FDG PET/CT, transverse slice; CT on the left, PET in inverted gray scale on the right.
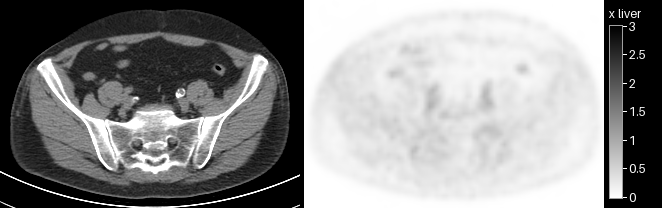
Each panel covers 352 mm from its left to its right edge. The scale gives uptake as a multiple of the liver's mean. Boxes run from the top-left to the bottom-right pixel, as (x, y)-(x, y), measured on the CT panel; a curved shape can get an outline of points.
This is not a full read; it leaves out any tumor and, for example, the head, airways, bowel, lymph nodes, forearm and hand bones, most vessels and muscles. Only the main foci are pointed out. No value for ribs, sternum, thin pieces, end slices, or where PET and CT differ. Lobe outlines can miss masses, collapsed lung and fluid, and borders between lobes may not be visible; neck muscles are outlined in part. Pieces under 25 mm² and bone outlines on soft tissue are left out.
Pelvis.
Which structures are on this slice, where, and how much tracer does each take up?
Left iliac artery at (176, 89)-(184, 96). Right iliac artery at (124, 87)-(132, 94). Left iliac vein: (179, 99)-(188, 110). Right iliac vein at (122, 95)-(129, 105). The left deep back muscles are at (163, 169)-(185, 181). Right deep back muscles (124, 169)-(150, 181): mean uptake 0.3 times the liver's. Left gluteus maximus outline (253, 138) (256, 140) (254, 149) (239, 164) (209, 178) (198, 177) (221, 155): mean uptake 0.3 times the liver's. Right gluteus maximus outline (45, 140) (54, 141) (83, 156) (110, 174) (114, 180) (100, 179) (63, 165) (46, 149): mean uptake 0.3 times the liver's. Left gluteus medius outline (268, 77) (273, 79) (274, 91) (262, 122) (234, 144) (216, 150) (217, 139) (225, 124) (258, 95): mean uptake 0.3 times the liver's. The right gluteus medius is at (30, 84)-(92, 150), mean uptake 0.4 times the liver's. The right gluteus minimus is at outline (40, 80) (47, 85) (69, 112) (61, 109) (52, 101) (43, 89). The left iliopsoas is at (186, 70)-(249, 115), mean uptake 0.3 times the liver's. Right iliopsoas (61, 77)-(124, 117): mean uptake 0.3 times the liver's. Left ilium, outline (256, 55) (267, 61) (257, 86) (222, 121) (207, 161) (198, 168) (194, 164) (194, 155) (203, 120) (223, 113) (237, 100) (248, 83), mean uptake 0.4 times the liver's. Right ilium outline (47, 59) (50, 60) (70, 102) (81, 112) (104, 122) (107, 137) (117, 158) (115, 169) (111, 170) (101, 162) (85, 123) (54, 93) (37, 69): mean uptake 0.4 times the liver's. Sacrum, (106, 110)-(202, 173), mean uptake 0.4 times the liver's.